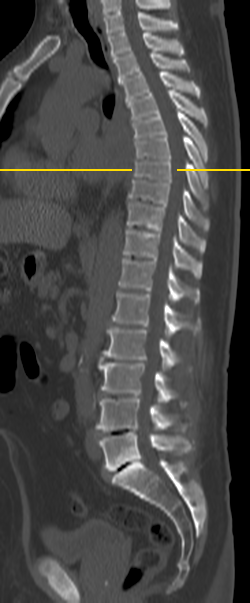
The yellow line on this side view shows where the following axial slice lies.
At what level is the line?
The line crosses the T8 vertebral body.
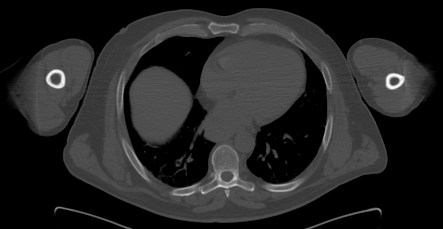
CT, axial slice, bone window.
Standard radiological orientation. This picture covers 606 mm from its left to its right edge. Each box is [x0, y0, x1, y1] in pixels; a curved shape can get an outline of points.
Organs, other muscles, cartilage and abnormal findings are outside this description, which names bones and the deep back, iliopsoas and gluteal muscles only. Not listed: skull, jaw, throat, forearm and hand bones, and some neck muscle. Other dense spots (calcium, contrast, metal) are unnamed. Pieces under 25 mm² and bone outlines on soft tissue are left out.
[{"structure": "part of T7", "location": "[225, 189, 228, 195]"}, {"structure": "T8 vertebra", "location": "[201, 145, 254, 193]"}, {"structure": "sternum", "location": "[208, 22, 238, 33]"}, {"structure": "left humerus", "location": "[385, 72, 405, 89]"}, {"structure": "right humerus", "location": "[46, 69, 65, 88]"}, {"structure": "left deep back muscles", "location": "[232, 188, 264, 201]"}, {"structure": "right deep back muscles", "location": "[190, 189, 223, 204]"}, {"structure": "right ribs", "location": "[139, 40, 154, 56] and [116, 71, 124, 117] and outline 123,140 142,165 149,182 136,170 127,157 and [171, 183, 202, 195]"}, {"structure": "left ribs", "location": "[290, 34, 305, 50] and [322, 63, 331, 92] and [323, 116, 331, 151] and [262, 180, 302, 191]"}]